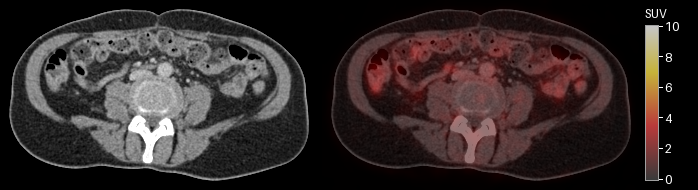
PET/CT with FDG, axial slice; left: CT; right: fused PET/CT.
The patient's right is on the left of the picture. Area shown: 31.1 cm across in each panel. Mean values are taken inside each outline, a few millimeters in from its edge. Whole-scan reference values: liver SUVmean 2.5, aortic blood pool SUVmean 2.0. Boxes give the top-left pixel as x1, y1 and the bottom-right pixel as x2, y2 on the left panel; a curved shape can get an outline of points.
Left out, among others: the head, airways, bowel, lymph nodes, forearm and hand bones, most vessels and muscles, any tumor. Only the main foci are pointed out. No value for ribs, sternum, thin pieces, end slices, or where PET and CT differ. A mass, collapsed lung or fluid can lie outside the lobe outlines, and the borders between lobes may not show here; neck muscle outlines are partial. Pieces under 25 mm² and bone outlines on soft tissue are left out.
Abdomen.
Aorta: x1=157 y1=62 x2=172 y2=77. Inferior vena cava: x1=130 y1=70 x2=150 y2=80. Left deep back muscles, x1=156 y1=133 x2=206 y2=164, SUVmean about 0.8. The right deep back muscles are at x1=94 y1=130 x2=143 y2=160, SUVmean about 0.7. Left psoas x1=185 y1=84 x2=209 y2=121: SUVmean about 1.1. Right psoas, x1=105 y1=81 x2=129 y2=117, SUVmean about 0.9. The vertebrae (parts of two levels) are at x1=128 y1=115 x2=144 y2=131 and x1=159 y1=118 x2=173 y2=135 and outline 139,124 143,124 150,133 163,125 167,133 153,142 150,161 144,160 147,142 141,133 136,131.